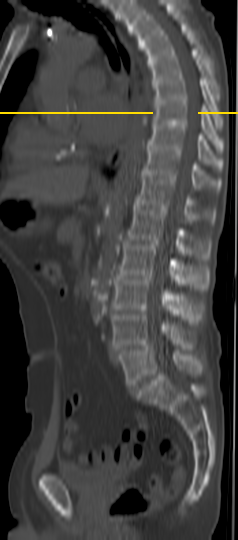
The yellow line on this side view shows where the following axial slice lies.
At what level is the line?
Level: T9.
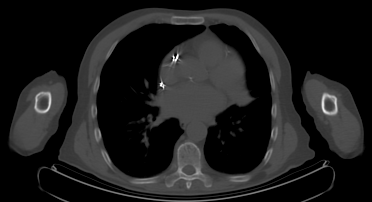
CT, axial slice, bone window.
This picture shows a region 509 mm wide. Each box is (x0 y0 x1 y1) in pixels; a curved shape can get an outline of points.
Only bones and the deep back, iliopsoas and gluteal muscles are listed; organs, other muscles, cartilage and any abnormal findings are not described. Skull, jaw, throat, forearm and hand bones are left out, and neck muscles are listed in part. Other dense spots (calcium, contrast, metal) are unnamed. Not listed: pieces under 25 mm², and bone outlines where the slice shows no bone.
Structures:
Part of T8: (186 181 190 187)
T9 vertebra: (165 143 211 186)
Left 4th rib: (249 35 259 52)
Left 5th rib: (270 73 274 89)
Left 6th rib: (271 105 275 117)
Left 7th rib: (271 128 276 140)
Left 8th rib: (264 149 272 164)
Left 9th rib: (228 176 248 181)
Right 4th rib: (105 42 116 59)
Right 5th rib: (93 78 98 93)
Right 6th rib: (92 106 96 118)
Right 7th rib: (95 129 100 142)
Right 8th rib: (102 151 113 170)
Right 9th rib: (133 176 159 183)
Sternum: (171 16 204 24)
Left humerus: (321 92 337 115)
Right humerus: (34 90 51 113)
Left deep back muscles: (192 181 222 191)
Right deep back muscles: (157 181 184 190)